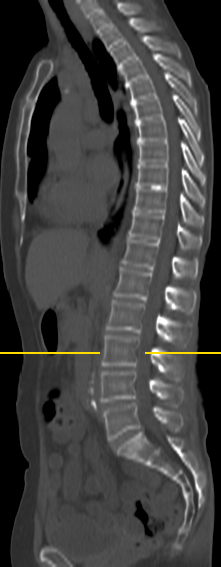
The yellow line on this side view shows where the following axial slice lies.
Level: L3.
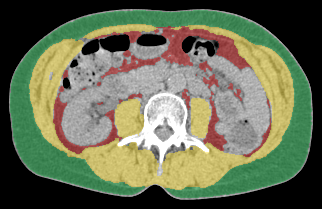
Transverse CT slice, soft-tissue window, with three tissues tinted.
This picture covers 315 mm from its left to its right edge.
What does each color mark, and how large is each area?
Green: subcutaneous fat, 125 cm²
Yellow: skeletal muscle, 127 cm²
Red: visceral fat, 39 cm²